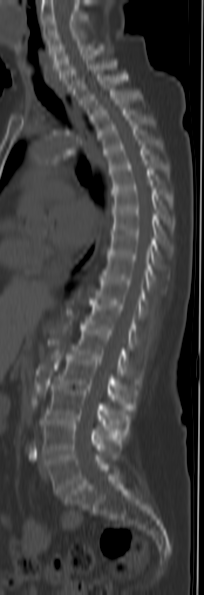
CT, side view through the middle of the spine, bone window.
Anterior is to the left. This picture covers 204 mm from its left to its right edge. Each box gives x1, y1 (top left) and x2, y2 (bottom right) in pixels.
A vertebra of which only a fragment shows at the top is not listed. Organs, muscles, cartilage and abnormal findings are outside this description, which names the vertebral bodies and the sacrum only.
The vertebral bodies shown are:
- C2: x1=40 y1=0 x2=54 y2=24 (cut by the top edge)
- C3: x1=43 y1=25 x2=56 y2=39
- C4: x1=48 y1=39 x2=61 y2=50
- C5: x1=54 y1=50 x2=65 y2=64
- C6: x1=59 y1=64 x2=71 y2=75
- C7: x1=66 y1=75 x2=79 y2=86
- T1: x1=75 y1=89 x2=88 y2=101
- T2: x1=87 y1=100 x2=102 y2=115
- T3: x1=95 y1=118 x2=112 y2=131
- T4: x1=102 y1=134 x2=121 y2=149
- T5: x1=108 y1=150 x2=127 y2=169
- T6: x1=111 y1=170 x2=134 y2=189
- T7: x1=115 y1=190 x2=137 y2=209
- T8: x1=114 y1=215 x2=139 y2=234
- T9: x1=110 y1=235 x2=137 y2=254
- T10: x1=103 y1=260 x2=133 y2=279
- T11: x1=97 y1=283 x2=127 y2=304
- T12: x1=87 y1=305 x2=119 y2=331
- L1: x1=78 y1=330 x2=103 y2=359
- L2: x1=63 y1=359 x2=94 y2=384
- L3: x1=50 y1=385 x2=85 y2=419
- L4: x1=43 y1=420 x2=75 y2=449
- L5: x1=48 y1=455 x2=80 y2=489
- Sacrum and coccyx: x1=64 y1=475 x2=170 y2=564